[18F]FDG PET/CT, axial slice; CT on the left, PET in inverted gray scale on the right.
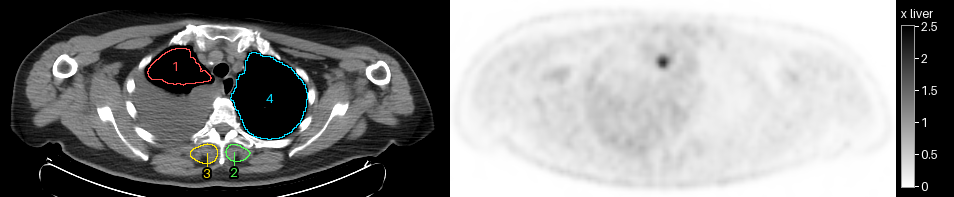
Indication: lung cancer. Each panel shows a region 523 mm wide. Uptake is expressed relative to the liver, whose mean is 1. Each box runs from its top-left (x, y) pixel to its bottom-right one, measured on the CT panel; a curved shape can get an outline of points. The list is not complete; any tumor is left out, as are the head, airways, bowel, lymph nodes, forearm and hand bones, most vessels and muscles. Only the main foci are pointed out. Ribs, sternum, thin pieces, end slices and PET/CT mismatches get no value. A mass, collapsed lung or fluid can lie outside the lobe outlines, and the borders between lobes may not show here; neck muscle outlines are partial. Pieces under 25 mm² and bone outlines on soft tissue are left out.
The slice passes through the chest.
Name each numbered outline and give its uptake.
1: upper lobe of the right lung, about 0.3 x liver
2: left paraspinal muscles, about 0.3 x liver
3: right paraspinal muscles, about 0.3 x liver
4: upper lobe of the left lung, about 0.2 x liver
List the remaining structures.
Left clavicle: (237, 35) to (252, 51)
Right clavicle: (195, 33) to (206, 49)
Left humerus: (366, 60) to (389, 84); about 0.3 x liver
Right humerus: (53, 54) to (77, 77); about 0.4 x liver
Left scapula: outline (338, 102) (348, 104) (345, 111) (341, 114) (335, 114) (315, 138) (291, 154) (295, 147) (305, 143) (325, 125)
Right scapula: outline (104, 105) (109, 107) (120, 133) (132, 145) (145, 153) (146, 158) (133, 151) (120, 137) (110, 120) (101, 118) (97, 108)
Sternum: (198, 25) to (244, 41)
Vertebrae (parts of three levels): (216, 99) to (231, 104) and (211, 103) to (235, 126) and (194, 129) to (218, 145) and (226, 130) to (235, 137) and (215, 134) to (235, 162) and (234, 137) to (251, 147); about 0.6 x liver
Right ribs: (170, 32) to (186, 44) and (139, 57) to (150, 69) and (128, 81) to (133, 92) and (127, 103) to (135, 118) and (195, 124) to (208, 137) and (137, 129) to (153, 142)
Left ribs: (259, 42) to (279, 59) and (297, 69) to (307, 81) and (308, 91) to (313, 104) and (300, 118) to (310, 131) and outline (238, 124) (243, 132) (257, 141) (287, 140) (287, 142) (279, 147) (259, 147) (238, 132) (236, 128)
Focal uptake in the chest, near the midline, at (208, 57) to (217, 66): up to 2.1 x liver.